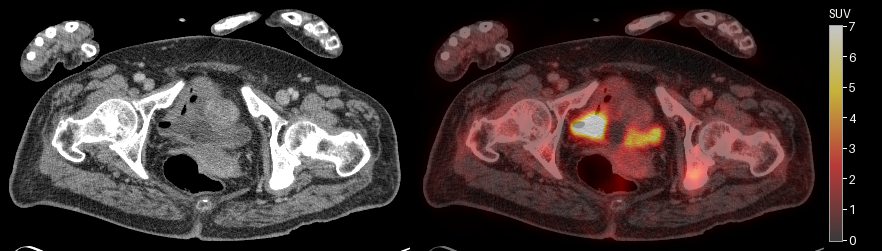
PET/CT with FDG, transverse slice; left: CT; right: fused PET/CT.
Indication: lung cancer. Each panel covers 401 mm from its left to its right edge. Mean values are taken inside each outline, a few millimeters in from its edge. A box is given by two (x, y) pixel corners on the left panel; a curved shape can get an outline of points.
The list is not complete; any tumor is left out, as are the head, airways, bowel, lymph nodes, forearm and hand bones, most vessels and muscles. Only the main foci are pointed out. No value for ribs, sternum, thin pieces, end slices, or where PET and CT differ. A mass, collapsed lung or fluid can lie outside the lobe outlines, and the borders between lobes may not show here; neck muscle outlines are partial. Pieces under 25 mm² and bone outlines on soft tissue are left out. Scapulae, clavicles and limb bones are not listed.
Pelvis.
[{"structure": "left iliac or femoral artery", "location": "(290, 90)-(297, 98)"}, {"structure": "right iliac or femoral artery", "location": "(135, 73)-(144, 81)"}, {"structure": "left iliac or femoral vein", "location": "(276, 90)-(289, 104)"}, {"structure": "right iliac or femoral vein", "location": "(142, 79)-(154, 89)"}, {"structure": "left gluteus maximus", "location": "(221, 182)-(360, 226)", "uptake": "mean SUV 0.5"}, {"structure": "right gluteus maximus", "location": "outline (48, 157) (68, 167) (160, 194) (178, 208) (178, 216) (165, 220) (130, 212) (61, 186) (45, 172) (44, 162)", "uptake": "mean SUV 0.5"}, {"structure": "left iliopsoas muscle", "location": "(302, 94)-(335, 127)", "uptake": "mean SUV 0.9"}, {"structure": "right iliopsoas muscle", "location": "(102, 76)-(129, 93)", "uptake": "mean SUV 0.6"}, {"structure": "left pelvic bone", "location": "outline (241, 87) (251, 88) (284, 120) (278, 128) (277, 141) (297, 154) (300, 160) (292, 171) (292, 183) (284, 189) (270, 187) (273, 173) (272, 122) (266, 115) (250, 113) (239, 90)", "uptake": "mean SUV 2.1"}, {"structure": "right pelvic bone", "location": "outline (181, 80) (184, 86) (174, 101) (156, 110) (147, 124) (140, 151) (141, 167) (146, 173) (142, 178) (110, 145) (116, 140) (126, 139) (142, 126) (141, 111) (133, 102) (169, 90)", "uptake": "mean SUV 1.6"}]
There is also increased uptake at (156, 112)-(192, 138) and (211, 129)-(246, 144) (highest among them: peak above the display maximum of SUV 7).